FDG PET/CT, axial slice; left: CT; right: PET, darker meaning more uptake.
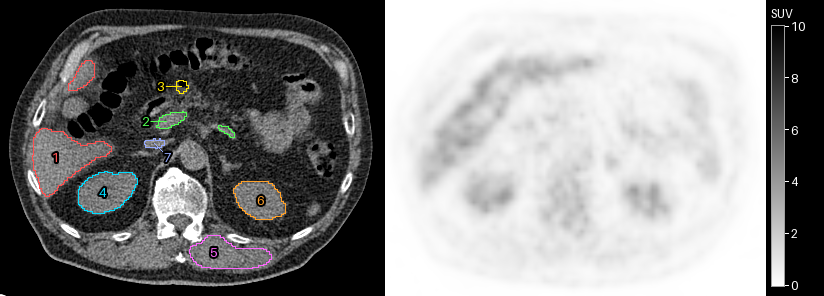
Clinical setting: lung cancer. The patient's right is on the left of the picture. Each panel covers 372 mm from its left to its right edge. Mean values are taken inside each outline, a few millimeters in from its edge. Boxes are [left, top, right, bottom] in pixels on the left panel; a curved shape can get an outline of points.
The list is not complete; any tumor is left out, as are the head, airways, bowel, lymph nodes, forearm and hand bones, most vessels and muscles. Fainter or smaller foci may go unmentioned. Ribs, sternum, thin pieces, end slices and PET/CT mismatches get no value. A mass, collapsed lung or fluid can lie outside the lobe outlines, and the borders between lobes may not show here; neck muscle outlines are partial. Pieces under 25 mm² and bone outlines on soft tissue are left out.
Abdominal level.
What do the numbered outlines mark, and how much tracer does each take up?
1: liver, SUVmean 2.0
2: portal and splenic vein, SUVmean 1.5
3: stomach
4: right kidney, SUVmean 2.5
5: left deep back muscles, SUVmean 0.9
6: left kidney, SUVmean 2.5
7: inferior vena cava
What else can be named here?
Left adrenal gland: [219, 154, 240, 173]
Right adrenal gland: [138, 151, 157, 154]
Gallbladder: [62, 97, 86, 117]; SUVmean 2.2
Pancreas: [164, 92, 218, 114] and [232, 115, 240, 120]; SUVmean 0.9
Spleen: [307, 205, 318, 214]
Aorta: [179, 140, 208, 170]; SUVmean 1.3
Right deep back muscles: [90, 234, 174, 267]; SUVmean 0.9
Vertebrae (parts of two levels): [156, 172, 204, 241] and [165, 231, 173, 236] and [184, 231, 192, 239] and [178, 254, 183, 261]; SUVmean 2.0
Right ribs: [35, 98, 44, 125] and [28, 169, 38, 193] and [61, 225, 78, 236] and [113, 232, 129, 241]
Left ribs: [344, 114, 354, 133] and [342, 172, 351, 191] and [293, 228, 312, 237] and [229, 234, 251, 242]